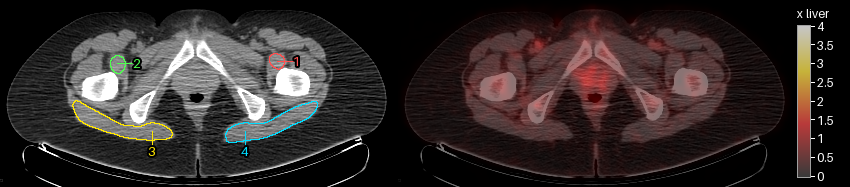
PET/CT with FDG, axial slice; left: CT; right: fused PET/CT.
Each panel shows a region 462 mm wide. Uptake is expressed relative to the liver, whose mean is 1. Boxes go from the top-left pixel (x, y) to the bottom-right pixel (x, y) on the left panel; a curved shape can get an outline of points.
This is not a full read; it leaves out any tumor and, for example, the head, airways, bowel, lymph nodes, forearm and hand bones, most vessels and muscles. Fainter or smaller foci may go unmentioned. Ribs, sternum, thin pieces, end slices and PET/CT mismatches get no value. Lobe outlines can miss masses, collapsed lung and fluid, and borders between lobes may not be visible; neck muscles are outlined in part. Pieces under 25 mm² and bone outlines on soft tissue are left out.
Pelvic level.
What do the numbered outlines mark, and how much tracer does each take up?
1: left iliopsoas, mean uptake 0.3 times the liver's
2: right iliopsoas, mean uptake 0.4 times the liver's
3: right gluteus maximus, mean uptake 0.3 times the liver's
4: left gluteus maximus, mean uptake 0.3 times the liver's
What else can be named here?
Left ischium: (235, 86) to (264, 119); mean uptake 0.6 times the liver's
Left pubic bone: outline (199, 40) (206, 43) (230, 80) (197, 55) (196, 47); mean uptake 0.7 times the liver's
Right ischium: (130, 91) to (154, 123); mean uptake 0.5 times the liver's
Right pubic bone: outline (186, 40) (192, 42) (193, 55) (164, 78) (170, 64); mean uptake 0.6 times the liver's
Left femur: (276, 68) to (310, 96); mean uptake 0.5 times the liver's
Right femur: (81, 72) to (117, 101); mean uptake 0.6 times the liver's